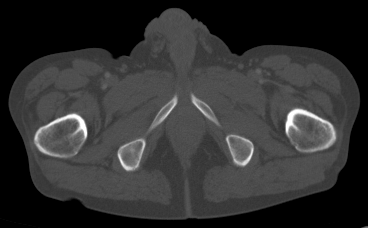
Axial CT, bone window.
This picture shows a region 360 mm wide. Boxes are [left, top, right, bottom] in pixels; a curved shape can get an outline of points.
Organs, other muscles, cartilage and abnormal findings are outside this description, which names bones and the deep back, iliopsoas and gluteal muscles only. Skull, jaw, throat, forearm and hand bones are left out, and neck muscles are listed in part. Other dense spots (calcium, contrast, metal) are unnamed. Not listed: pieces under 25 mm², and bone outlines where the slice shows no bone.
The slice passes through the pelvis.
Left ischium at [225, 133, 253, 166]. Left pubic bone: outline 191,92 210,107 221,128 217,128 206,120 205,116 196,108 191,101. The right ischium and pubic bone are at outline 174,95 176,105 172,111 145,135 138,168 126,171 120,165 117,150 126,142 144,136 159,110. Left femur at [285, 107, 336, 152]. The right femur is at [34, 112, 87, 157]. The left gluteus maximus is at [206, 156, 329, 200]. The right gluteus maximus is at [42, 161, 169, 202]. Left iliopsoas at [274, 90, 295, 109]. Right iliopsoas: [74, 95, 95, 115].